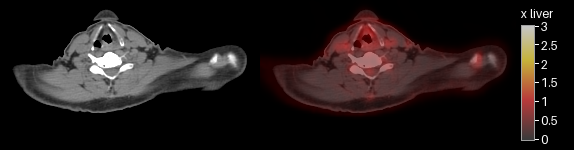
FDG PET/CT, transverse slice; CT on the left, PET fused with CT on the right.
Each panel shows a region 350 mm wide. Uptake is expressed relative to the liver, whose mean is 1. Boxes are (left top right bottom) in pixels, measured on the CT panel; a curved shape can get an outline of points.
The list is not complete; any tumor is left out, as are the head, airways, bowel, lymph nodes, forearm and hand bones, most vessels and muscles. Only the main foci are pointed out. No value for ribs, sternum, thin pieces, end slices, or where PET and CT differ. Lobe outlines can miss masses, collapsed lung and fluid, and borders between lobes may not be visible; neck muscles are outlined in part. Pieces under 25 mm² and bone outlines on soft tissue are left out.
Level of the lower cervical spine.
Structures:
Left deep back muscles (part): (116 77 132 92); mean uptake 0.2 times the liver's
Right deep back muscles (part): (86 78 104 93); mean uptake 0.3 times the liver's
Left clavicle: (211 56 216 62)
Left scapula: (229 55 234 63)
Cervical vertebrae (parts of two levels): (88 52 121 66) and (121 63 132 69) and (90 65 102 72); mean uptake 0.5 times the liver's